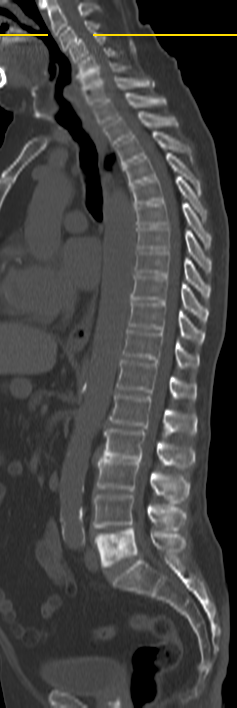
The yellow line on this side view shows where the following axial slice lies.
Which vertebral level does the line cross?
The slice is at C3.
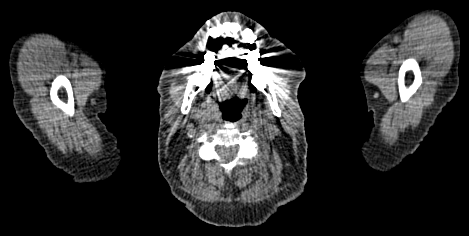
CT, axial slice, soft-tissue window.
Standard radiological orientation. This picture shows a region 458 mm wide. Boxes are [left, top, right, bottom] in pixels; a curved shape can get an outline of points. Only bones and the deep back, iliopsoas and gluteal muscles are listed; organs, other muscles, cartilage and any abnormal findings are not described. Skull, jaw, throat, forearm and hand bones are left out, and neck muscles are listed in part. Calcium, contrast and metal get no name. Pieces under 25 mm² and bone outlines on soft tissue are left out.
| Structure | Location |
|---|---|
| part of C2 | [226, 123, 232, 127] |
| C3 vertebra | [198, 129, 257, 159] |
| part of C4 | [222, 159, 237, 173] |
| left humerus | [398, 58, 420, 102] |
| right humerus | [51, 75, 74, 115] |